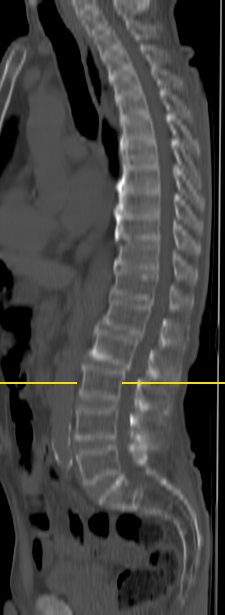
Sagittal CT along the spine; the yellow line, broken over the vertebra, marks the level of the next picture.
Level: L3.
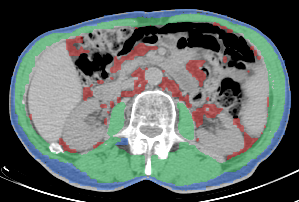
Transverse CT slice, soft-tissue window, with three tissues tinted.
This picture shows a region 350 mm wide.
Tissue areas on this L3 slice:
Blue: subcutaneous fat, 59 cm²
Red: visceral fat, 40 cm²
Green: skeletal muscle, 142 cm²